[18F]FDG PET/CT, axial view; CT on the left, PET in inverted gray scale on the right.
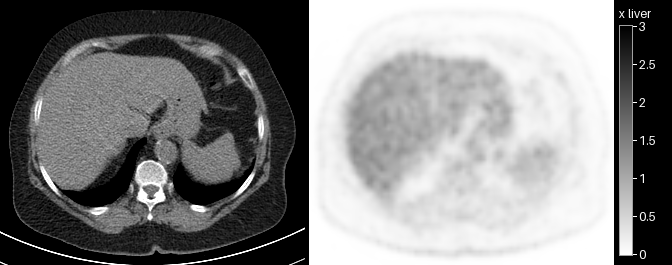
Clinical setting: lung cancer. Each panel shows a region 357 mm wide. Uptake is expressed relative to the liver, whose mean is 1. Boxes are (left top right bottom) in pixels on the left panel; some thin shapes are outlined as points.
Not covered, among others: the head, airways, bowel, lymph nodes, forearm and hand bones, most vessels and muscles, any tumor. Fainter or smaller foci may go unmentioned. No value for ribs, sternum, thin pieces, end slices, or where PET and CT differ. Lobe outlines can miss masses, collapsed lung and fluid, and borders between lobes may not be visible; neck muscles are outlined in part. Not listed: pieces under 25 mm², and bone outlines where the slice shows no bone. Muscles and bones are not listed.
Lower chest and upper abdomen.
[{"structure": "liver", "location": "(39 52 193 190)", "uptake": "mean uptake on this slice 1.0 times the whole liver's mean"}, {"structure": "lower lobe of the left lung", "location": "outline 179,168 191,182 204,187 216,187 240,180 251,170 234,191 211,202 198,204 177,191 173,176", "uptake": "about 0.3 x liver"}, {"structure": "lower lobe of the right lung", "location": "outline 141,139 144,142 135,152 128,186 114,200 101,205 89,205 81,204 66,194 65,191 96,191 111,183 120,174 131,151", "uptake": "about 0.3 x liver"}, {"structure": "spleen", "location": "(182 133 239 182)", "uptake": "about 0.6 x liver"}, {"structure": "stomach with its contents", "location": "(161 78 206 138)", "uptake": "about 0.8 x liver"}, {"structure": "aorta", "location": "(154 139 176 163)", "uptake": "about 0.8 x liver"}, {"structure": "IVC", "location": "(121 124 144 137)", "uptake": "about 0.8 x liver"}]